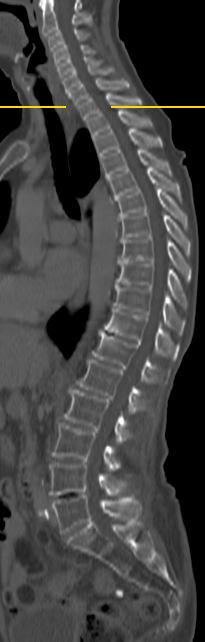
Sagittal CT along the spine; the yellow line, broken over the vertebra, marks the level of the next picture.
Level: T1.
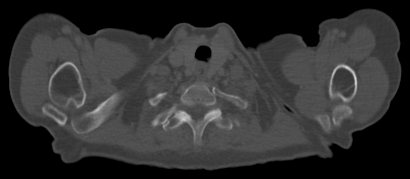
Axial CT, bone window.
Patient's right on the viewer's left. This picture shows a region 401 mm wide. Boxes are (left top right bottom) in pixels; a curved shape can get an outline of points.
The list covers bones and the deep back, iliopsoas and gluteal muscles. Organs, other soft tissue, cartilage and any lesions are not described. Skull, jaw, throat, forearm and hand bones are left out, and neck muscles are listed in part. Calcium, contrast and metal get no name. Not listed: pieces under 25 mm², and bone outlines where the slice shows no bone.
The T1 vertebra is at (180 85 216 104) and outline 216,108 219,108 221,113 205,125 201,134 201,144 198,147 194,146 193,128 186,123 186,117 190,116 196,122 208,111. Part of T2 at (163 111 189 130) and (216 116 232 129). Left 1st rib at (228 97 247 107). Right 1st rib at (150 93 165 106). Right 2nd rib at (152 106 174 126). The left clavicle is at (314 116 330 129). The right clavicle is at (72 93 119 132). The left humerus is at (329 63 357 111). The right humerus is at (48 61 86 110). The left scapula is at (333 110 352 124). Right scapula: (43 103 67 125). The left deep back muscles are at (203 127 229 147). Right deep back muscles at (165 127 190 147).